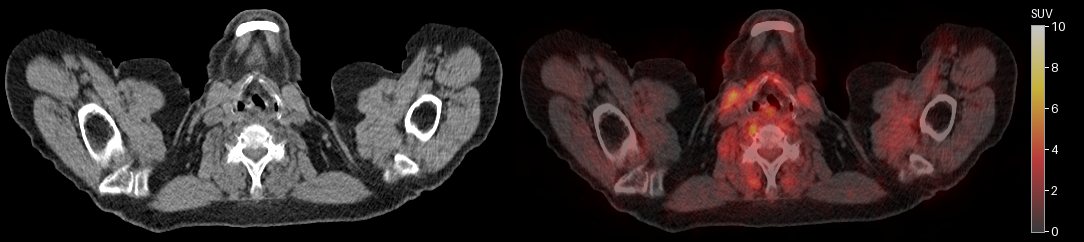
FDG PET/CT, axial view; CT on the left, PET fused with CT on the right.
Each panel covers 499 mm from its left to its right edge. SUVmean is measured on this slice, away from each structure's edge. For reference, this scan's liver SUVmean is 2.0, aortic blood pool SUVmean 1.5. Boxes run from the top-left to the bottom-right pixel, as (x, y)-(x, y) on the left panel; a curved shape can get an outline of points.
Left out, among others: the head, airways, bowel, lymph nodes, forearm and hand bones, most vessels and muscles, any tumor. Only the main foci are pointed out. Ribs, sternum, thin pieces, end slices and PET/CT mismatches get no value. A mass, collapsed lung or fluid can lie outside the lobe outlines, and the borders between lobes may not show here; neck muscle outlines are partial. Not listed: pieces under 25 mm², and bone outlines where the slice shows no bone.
Level of the middle cervical spine.
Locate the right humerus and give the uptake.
At (78, 103)-(121, 163); SUVmean 0.5.
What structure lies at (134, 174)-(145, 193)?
Right clavicle.
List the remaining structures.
Right scapula: (100, 163)-(133, 192); SUVmean 0.8
Left deep back muscles (part): (264, 163)-(293, 192); SUVmean 1.9
Cervical vertebrae (parts of two levels): (244, 126)-(263, 131) and outline (244, 130) (265, 130) (275, 146) (283, 141) (280, 159) (271, 159) (263, 166) (259, 175) (260, 188) (253, 192) (252, 176) (246, 164) (240, 160) (228, 162) (226, 144) (236, 146) (238, 136); SUVmean 1.4
Right deep back muscles (part): (215, 164)-(243, 191)
Left humerus: (406, 93)-(441, 140); SUVmean 0.6
Left scapula: (396, 155)-(417, 172)
There is a focus of increased uptake at the level of the middle of the neck, right of the midline, in front of the spine (peak SUV 5.9 in this picture), at (207, 81)-(243, 112). A focus of increased uptake lies at the level of the middle of the neck, near the midline, next to the spine, at (228, 105)-(274, 144); peak SUV 5.8 in this picture. Focal uptake in the right deep back muscles, at (231, 161)-(244, 188): peak SUV 4.5 in this picture. A focus of increased uptake lies at the level of the middle of the neck, over 4 cm in front of the spine, near the midline, at (249, 73)-(267, 87); peak SUV 3.9 in this picture. There is a focus of increased uptake at the level of the middle of the neck, left of the midline, in front of the spine (peak SUV 3.7 in this picture), at (282, 93)-(293, 103). Focal uptake at the level of the middle of the neck, right of the midline, beside the spine, at (206, 132)-(223, 155): peak SUV 3.7 in this picture.